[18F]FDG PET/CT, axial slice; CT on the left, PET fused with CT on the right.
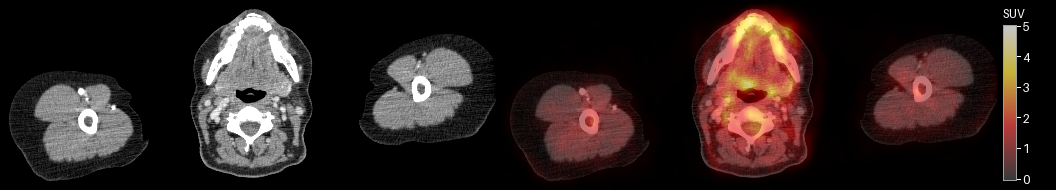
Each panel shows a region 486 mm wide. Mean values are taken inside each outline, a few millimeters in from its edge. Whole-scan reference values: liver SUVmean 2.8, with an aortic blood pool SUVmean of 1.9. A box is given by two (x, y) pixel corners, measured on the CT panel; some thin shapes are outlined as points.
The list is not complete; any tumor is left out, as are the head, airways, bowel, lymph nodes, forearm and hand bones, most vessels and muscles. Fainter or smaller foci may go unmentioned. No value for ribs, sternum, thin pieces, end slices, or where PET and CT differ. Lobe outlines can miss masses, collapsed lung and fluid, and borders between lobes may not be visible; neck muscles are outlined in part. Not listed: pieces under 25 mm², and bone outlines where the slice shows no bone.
Level of the middle cervical spine.
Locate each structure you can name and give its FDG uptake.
| Structure | Location | Uptake |
|---|---|---|
| left humerus | (412, 75)-(430, 101) | SUVmean 1.4 |
| right humerus | (78, 108)-(97, 133) | SUVmean 1.6 |
| cervical vertebra | (226, 108)-(261, 142) and (254, 112)-(273, 137) | SUVmean 2.8 |
A focus of increased uptake lies at the level of the middle of the neck, near the midline, in front of the spine, at (243, 81)-(250, 87); peak SUV 4.2 in this picture.